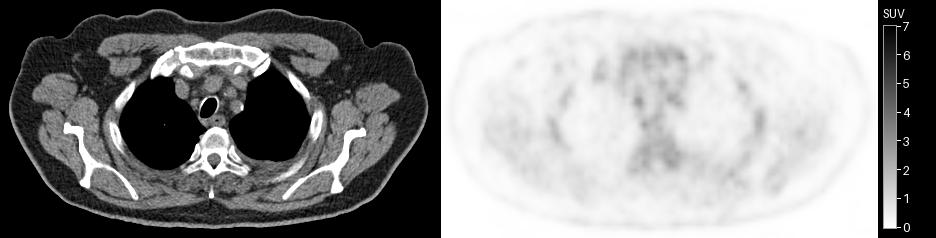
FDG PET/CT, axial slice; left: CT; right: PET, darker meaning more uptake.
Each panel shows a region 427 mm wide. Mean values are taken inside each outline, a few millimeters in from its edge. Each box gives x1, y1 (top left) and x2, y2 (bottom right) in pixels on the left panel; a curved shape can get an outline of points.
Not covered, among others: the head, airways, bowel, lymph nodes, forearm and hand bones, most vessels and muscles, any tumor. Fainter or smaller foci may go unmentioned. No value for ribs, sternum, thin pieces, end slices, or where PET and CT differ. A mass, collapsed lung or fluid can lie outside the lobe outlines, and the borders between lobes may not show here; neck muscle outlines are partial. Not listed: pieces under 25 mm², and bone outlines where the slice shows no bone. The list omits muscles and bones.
Thoracic level.
Structures:
- Left lower lobe: x1=244 y1=152 x2=270 y2=161
- Left upper lobe: x1=229 y1=70 x2=308 y2=161; SUVmean 0.4
- Right upper lobe: x1=121 y1=78 x2=203 y2=168; SUVmean 0.4